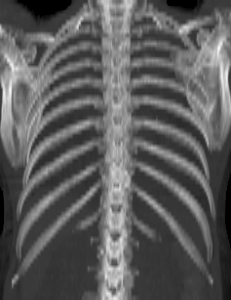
CT, coronal projection of the back half of the rib cage (maximum intensity).
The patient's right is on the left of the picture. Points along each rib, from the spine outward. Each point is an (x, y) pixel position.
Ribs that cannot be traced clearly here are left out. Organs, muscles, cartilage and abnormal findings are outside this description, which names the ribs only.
Right rib 1: (88, 8)
Right rib 2: (87, 18) (66, 26)
Right rib 3: (87, 28) (65, 38)
Right rib 4: (87, 45) (66, 52)
Right rib 5: (87, 62) (66, 69)
Right rib 6: (86, 82) (66, 87) (46, 102)
Right rib 7: (87, 101) (67, 106) (46, 119)
Right rib 8: (87, 122) (67, 131) (46, 144)
Right rib 9: (87, 147) (67, 156) (46, 171)
Right rib 10: (87, 172) (66, 186) (45, 202)
Right rib 11: (87, 197) (66, 215) (44, 239)
Right rib 12: (86, 222)
Left rib 1: (146, 8)
Left rib 2: (146, 18) (166, 18) (187, 34)
Left rib 3: (145, 28)
Left rib 4: (145, 45) (166, 45)
Left rib 5: (145, 60) (166, 62)
Left rib 6: (145, 78) (166, 82)
Left rib 7: (145, 99) (166, 105) (187, 114)
Left rib 8: (146, 122) (167, 129) (187, 140)
Left rib 9: (146, 146) (167, 155) (187, 167)
Left rib 10: (146, 168) (166, 180) (187, 198)
Left rib 11: (145, 197) (166, 215) (186, 242)
Left rib 12: (145, 229)